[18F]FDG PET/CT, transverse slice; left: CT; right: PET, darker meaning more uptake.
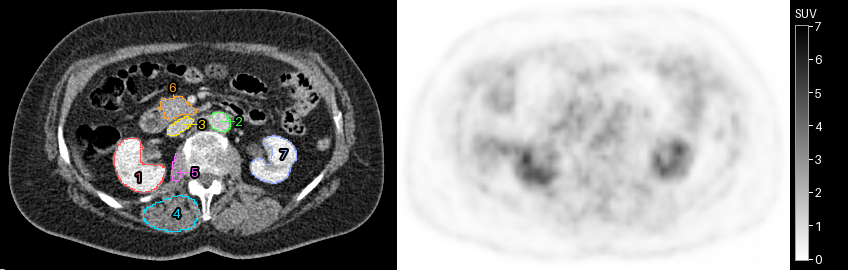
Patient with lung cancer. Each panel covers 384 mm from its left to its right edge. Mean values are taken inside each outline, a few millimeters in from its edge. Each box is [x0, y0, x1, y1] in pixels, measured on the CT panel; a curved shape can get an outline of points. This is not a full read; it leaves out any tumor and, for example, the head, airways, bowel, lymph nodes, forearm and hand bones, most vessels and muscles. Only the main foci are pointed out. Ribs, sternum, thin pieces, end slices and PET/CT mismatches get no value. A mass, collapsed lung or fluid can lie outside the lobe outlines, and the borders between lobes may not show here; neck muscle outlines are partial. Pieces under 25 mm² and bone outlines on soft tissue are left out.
Abdominal level.
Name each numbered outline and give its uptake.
1: right kidney, SUVmean 3.5
2: aorta, SUVmean 2.1
3: inferior vena cava, SUVmean 2.2
4: right deep back muscles, SUVmean 1.1
5: right psoas
6: pancreas, SUVmean 2.1
7: left kidney, SUVmean 3.3
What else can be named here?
Liver: [77, 156, 89, 175]
Left deep back muscles: [212, 193, 274, 232]; SUVmean 1.0
Left psoas: [232, 156, 239, 177]
Vertebrae (parts of two levels): [183, 132, 226, 158] and [189, 181, 196, 191] and [192, 182, 219, 218]; SUVmean 2.2
Right ribs: [58, 127, 68, 161] and [98, 192, 119, 206] and [140, 196, 150, 200]
Left ribs: [334, 113, 340, 126] and [298, 172, 322, 198]
Increased uptake in or close to the right kidney lies at [127, 156, 131, 163]; peak SUV 5.4 in this picture.